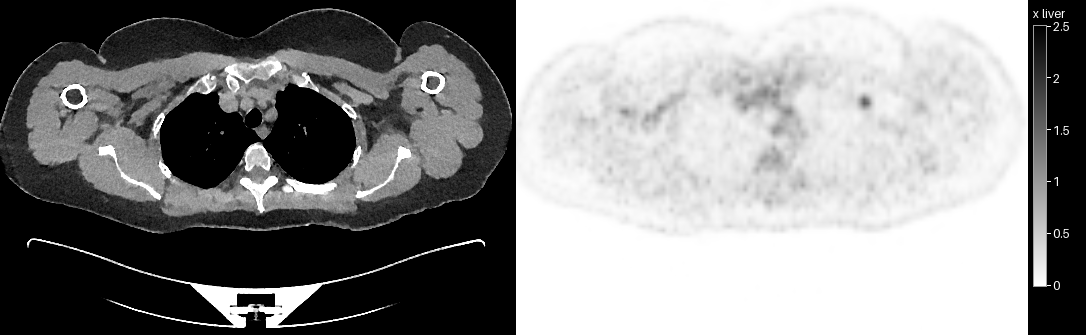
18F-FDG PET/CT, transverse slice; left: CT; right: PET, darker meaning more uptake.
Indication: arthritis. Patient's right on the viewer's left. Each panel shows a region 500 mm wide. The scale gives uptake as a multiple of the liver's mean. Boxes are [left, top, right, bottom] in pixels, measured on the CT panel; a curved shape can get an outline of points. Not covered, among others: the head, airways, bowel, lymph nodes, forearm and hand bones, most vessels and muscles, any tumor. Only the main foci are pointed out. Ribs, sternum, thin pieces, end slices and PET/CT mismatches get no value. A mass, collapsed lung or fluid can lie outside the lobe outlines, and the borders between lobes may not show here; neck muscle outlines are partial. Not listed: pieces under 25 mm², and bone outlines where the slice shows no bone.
Thoracic level.
The upper lobe of the left lung is at [264, 84, 357, 184], about 0.2 x liver. Upper lobe of the right lung, [159, 92, 258, 187], about 0.2 x liver. Left paraspinal muscles, [264, 188, 293, 207], about 0.3 x liver. Right paraspinal muscles [221, 186, 254, 207]: about 0.4 x liver. Right clavicle at [227, 75, 238, 91]. Left humerus [422, 70, 446, 94]: about 0.3 x liver. The right humerus is at [61, 84, 86, 107], about 0.1 x liver. The left scapula is at outline 401,147 410,151 410,157 398,165 393,177 384,186 369,195 358,196 359,191 372,190 390,178. Right scapula at outline 106,145 114,150 117,163 126,177 152,188 158,194 158,198 150,195 142,187 129,183 123,178 111,157 100,155 100,147. The sternum is at [228, 60, 281, 82]. The vertebrae (parts of two levels) are at [244, 145, 271, 170] and [267, 176, 275, 181] and outline 241,181 249,182 255,187 263,187 267,182 277,181 261,197 261,207 263,208 261,212 256,197 251,190 242,186 and [281, 185, 292, 193], about 0.8 x liver. The right ribs are at [186, 76, 211, 96] and [154, 116, 163, 138] and [160, 163, 171, 179]. The left ribs are at [298, 74, 317, 92] and [343, 105, 356, 119] and [351, 148, 359, 167] and [285, 179, 331, 193].